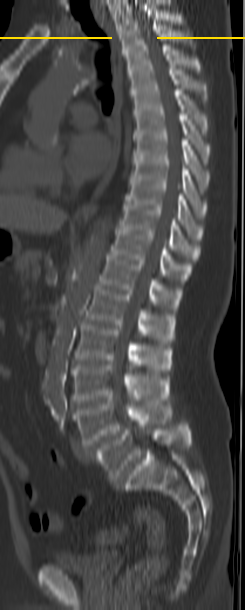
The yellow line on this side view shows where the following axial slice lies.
The line runs through the body of T2.
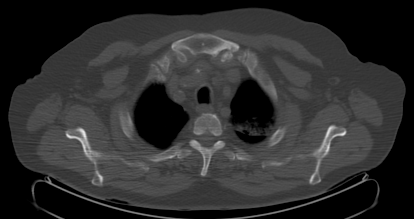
Axial CT, bone window.
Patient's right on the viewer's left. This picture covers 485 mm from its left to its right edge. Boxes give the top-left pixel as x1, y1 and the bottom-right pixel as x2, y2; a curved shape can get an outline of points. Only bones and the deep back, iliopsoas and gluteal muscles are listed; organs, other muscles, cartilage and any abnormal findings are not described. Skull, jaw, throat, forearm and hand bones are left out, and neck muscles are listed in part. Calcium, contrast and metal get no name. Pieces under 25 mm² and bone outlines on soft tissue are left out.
T2 vertebra at x1=193 y1=114 x2=221 y2=135 and outline 190,143 207,149 223,144 211,155 204,175 201,174 204,163 203,156. Part of T3 at x1=177 y1=149 x2=189 y2=158 and x1=226 y1=151 x2=234 y2=159 and x1=214 y1=141 x2=222 y2=145 and x1=191 y1=140 x2=198 y2=144. Left 1st rib: outline 250,53 256,58 257,66 272,84 275,100 251,75 245,63. Left 2nd rib at x1=269 y1=128 x2=284 y2=145. The left 3rd rib is at x1=235 y1=148 x2=251 y2=160. Right 1st rib at x1=148 y1=59 x2=168 y2=81. Right 2nd rib: x1=120 y1=112 x2=133 y2=138. The right 3rd rib is at outline 178,144 181,144 174,156 157,161 148,159. Sternum: x1=176 y1=33 x2=232 y2=56. Left clavicle at x1=221 y1=52 x2=234 y2=61. The right clavicle is at x1=175 y1=51 x2=186 y2=61. Left scapula at outline 331,124 343,127 346,132 331,141 330,150 319,168 318,182 309,181 315,168 313,158 292,158 280,164 270,162 271,159 286,158 317,147. Right scapula: outline 79,126 85,130 94,149 141,160 147,167 142,168 118,159 103,159 97,163 103,177 102,183 94,184 94,167 85,157 80,142 66,136 68,129. Left deep back muscles: x1=212 y1=152 x2=237 y2=175. Right deep back muscles at x1=175 y1=151 x2=201 y2=174.